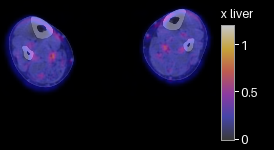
PET/CT with FDG, axial view; PET fused with CT.
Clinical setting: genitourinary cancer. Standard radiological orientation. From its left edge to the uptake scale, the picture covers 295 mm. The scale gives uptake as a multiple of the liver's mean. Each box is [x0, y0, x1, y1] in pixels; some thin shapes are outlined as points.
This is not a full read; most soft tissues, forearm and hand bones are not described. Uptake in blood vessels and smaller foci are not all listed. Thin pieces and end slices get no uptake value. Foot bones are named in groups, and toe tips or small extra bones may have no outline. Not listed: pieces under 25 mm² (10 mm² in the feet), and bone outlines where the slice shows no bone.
The slice passes through the lower legs.
The left fibula is at [183, 38, 193, 51]. Right fibula: [23, 46, 33, 59]. Left tibia, [163, 9, 185, 30], about 0.1 x liver. The right tibia is at [31, 17, 52, 38], about 0.1 x liver.